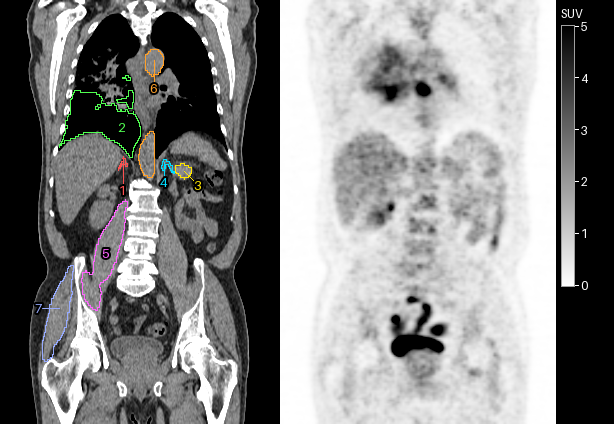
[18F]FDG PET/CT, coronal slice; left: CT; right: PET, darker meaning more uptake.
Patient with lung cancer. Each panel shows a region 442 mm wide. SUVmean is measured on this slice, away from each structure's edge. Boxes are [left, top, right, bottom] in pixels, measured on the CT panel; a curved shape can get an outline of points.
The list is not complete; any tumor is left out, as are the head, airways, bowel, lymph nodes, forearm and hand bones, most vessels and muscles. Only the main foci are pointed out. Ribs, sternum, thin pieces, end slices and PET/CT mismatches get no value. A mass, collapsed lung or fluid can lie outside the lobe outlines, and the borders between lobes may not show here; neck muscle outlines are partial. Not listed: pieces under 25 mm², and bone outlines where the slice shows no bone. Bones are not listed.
The plane lies in the middle of the trunk.
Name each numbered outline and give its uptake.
1: right adrenal gland
2: right lower lobe, SUVmean about 0.6, well below the liver
3: pancreas, SUVmean about 1.6, below the liver
4: left adrenal gland
5: right iliopsoas, SUVmean about 0.7
6: aorta, SUVmean about 1.8, similar to the liver
7: right gluteus medius, SUVmean about 0.6
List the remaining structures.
Urinary bladder: [111, 336, 162, 355]; peak over SUV 5, where the scale ends
Right kidney: [88, 184, 111, 228] and [117, 178, 120, 181]; SUVmean about 2.8, above the liver
Liver: [54, 135, 121, 224]; SUVmean about 2.0
Left lower lobe: [155, 81, 224, 157] and [163, 66, 167, 68]; SUVmean about 0.5, well below the liver
Left upper lobe: [151, 13, 211, 85]; SUVmean about 0.4, well below the liver
Right upper lobe: [75, 15, 137, 91] and [122, 69, 125, 76]; SUVmean about 1.0, below the liver
Spleen: [170, 133, 226, 170]; SUVmean about 1.4, below the liver
Left iliac vein: [159, 295, 166, 303]
Pulmonary artery: [162, 75, 179, 89]; SUVmean about 2.4, above the liver
Right deep back muscles: [125, 0, 130, 1]
Left gluteus medius: [204, 268, 233, 354]; SUVmean about 0.6
Left gluteus minimus: outline 203,302 207,304 210,324 214,335 221,343 222,354 217,350 214,343 206,337 206,328 202,318; SUVmean about 0.6
Right gluteus minimus: outline 73,298 77,308 77,324 74,335 63,354 53,357 60,350 67,335; SUVmean about 0.7
Left iliopsoas: [159, 208, 198, 314]; SUVmean about 0.7
On PET there is increased uptake at [111, 315, 163, 355], in or next to the urinary bladder (peak over SUV 5, where the scale ends). Increased uptake in or close to the right kidney lies at [108, 204, 113, 209]; peak over SUV 5, where the scale ends.
There is a focus of increased uptake in the chest, near the midline, next to the right lower lobe (peak over SUV 5, where the scale ends), at [133, 81, 151, 97]. Increased uptake in the chest, right of the midline, next to the right upper lobe and the right lower lobe covers [89, 47, 128, 102] (peak over SUV 5, where the scale ends).
Further areas of uptake in the abdomen or pelvis: [150, 325, 163, 335], [142, 304, 149, 314] and [127, 296, 136, 301]; highest among them: peak over SUV 5, where the scale ends.